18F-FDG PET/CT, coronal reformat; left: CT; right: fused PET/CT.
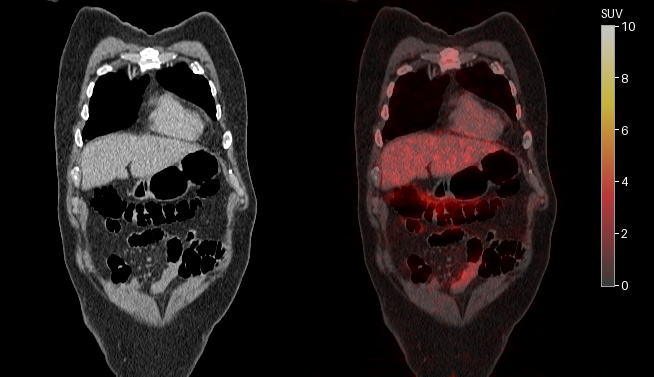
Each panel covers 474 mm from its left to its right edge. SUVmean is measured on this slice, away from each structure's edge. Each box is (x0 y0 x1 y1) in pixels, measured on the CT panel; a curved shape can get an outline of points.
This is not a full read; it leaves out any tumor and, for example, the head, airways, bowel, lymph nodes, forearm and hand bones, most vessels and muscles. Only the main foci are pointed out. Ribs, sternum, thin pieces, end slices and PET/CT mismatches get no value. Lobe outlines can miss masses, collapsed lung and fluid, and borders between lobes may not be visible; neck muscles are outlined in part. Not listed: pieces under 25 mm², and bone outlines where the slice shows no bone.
The plane lies in the front part of the trunk.
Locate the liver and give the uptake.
At (81 133 199 190); mean SUV 2.3.
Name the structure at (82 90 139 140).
Middle lobe of the right lung, mean SUV 0.4.
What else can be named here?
Stomach with its contents: (131 148 219 200); mean SUV 0.3; in or next to it: SUV up to 4.0 here
Right ribs: (97 66 110 74) and (87 83 92 97) and (81 105 87 117) and (74 129 81 145) and (74 167 77 170)
Upper lobe of the left lung: (156 64 215 117); mean SUV 0.3
Right ventricle: (150 92 202 140); mean SUV 1.4
Left ribs: (192 62 203 74) and (209 81 215 95) and (216 105 220 117) and (224 131 230 147)
Upper lobe of the right lung: (93 71 147 95); mean SUV 0.4
Sternum: (139 47 160 70)